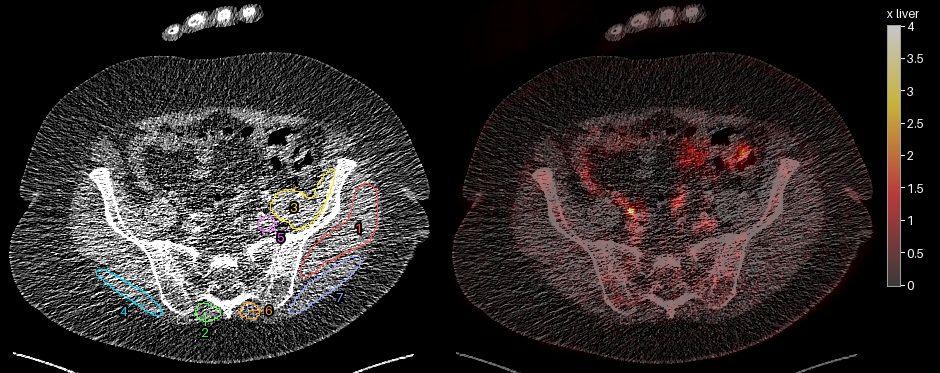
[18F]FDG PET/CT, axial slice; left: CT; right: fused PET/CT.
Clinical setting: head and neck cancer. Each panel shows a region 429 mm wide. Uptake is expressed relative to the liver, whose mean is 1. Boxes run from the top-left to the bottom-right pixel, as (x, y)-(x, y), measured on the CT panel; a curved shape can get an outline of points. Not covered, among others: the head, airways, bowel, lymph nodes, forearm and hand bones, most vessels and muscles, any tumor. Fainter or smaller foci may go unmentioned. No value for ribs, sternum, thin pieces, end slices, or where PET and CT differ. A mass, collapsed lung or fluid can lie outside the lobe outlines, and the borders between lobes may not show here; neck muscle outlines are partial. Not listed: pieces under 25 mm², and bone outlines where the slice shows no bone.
The slice passes through the pelvis.
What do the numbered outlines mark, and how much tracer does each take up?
1: left gluteus medius, mean uptake 0.2 times the liver's
2: right deep back muscles, mean uptake 0.2 times the liver's
3: left iliopsoas, mean uptake 0.1 times the liver's
4: right gluteus maximus, mean uptake 0.2 times the liver's
5: left iliac vein
6: left deep back muscles
7: left gluteus maximus, mean uptake 0.2 times the liver's
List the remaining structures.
Left iliac artery: (261, 191)-(269, 202)
Right iliac artery: (189, 212)-(200, 218)
Right iliac vein: (181, 219)-(194, 231)
Right gluteus medius: (69, 211)-(151, 285); mean uptake 0.2 times the liver's
Left gluteus minimus: outline (351, 179) (356, 181) (350, 213) (345, 221) (321, 235) (321, 231) (338, 215) (344, 188)
Right gluteus minimus: outline (89, 189) (95, 192) (100, 202) (106, 224) (120, 239) (110, 238) (96, 227) (87, 199); mean uptake 0.1 times the liver's
Right iliopsoas: (116, 189)-(177, 238); mean uptake 0.1 times the liver's
Left ilium: outline (338, 159) (352, 160) (356, 164) (340, 189) (339, 209) (329, 223) (303, 244) (291, 296) (282, 305) (270, 309) (266, 306) (267, 292) (270, 273) (280, 249) (280, 237) (299, 232) (322, 212) (334, 184); mean uptake 0.4 times the liver's
Right ilium: outline (98, 168) (108, 170) (117, 208) (126, 226) (150, 242) (165, 241) (163, 249) (182, 283) (185, 307) (189, 310) (187, 314) (181, 315) (169, 309) (161, 299) (145, 252) (108, 224) (101, 193) (89, 177); mean uptake 0.4 times the liver's
Sacrum: (164, 239)-(279, 317); mean uptake 0.3 times the liver's